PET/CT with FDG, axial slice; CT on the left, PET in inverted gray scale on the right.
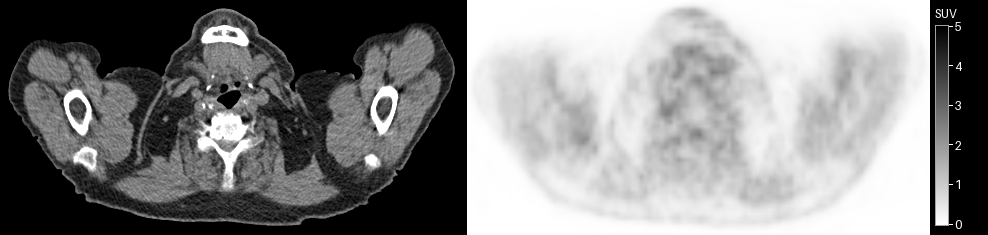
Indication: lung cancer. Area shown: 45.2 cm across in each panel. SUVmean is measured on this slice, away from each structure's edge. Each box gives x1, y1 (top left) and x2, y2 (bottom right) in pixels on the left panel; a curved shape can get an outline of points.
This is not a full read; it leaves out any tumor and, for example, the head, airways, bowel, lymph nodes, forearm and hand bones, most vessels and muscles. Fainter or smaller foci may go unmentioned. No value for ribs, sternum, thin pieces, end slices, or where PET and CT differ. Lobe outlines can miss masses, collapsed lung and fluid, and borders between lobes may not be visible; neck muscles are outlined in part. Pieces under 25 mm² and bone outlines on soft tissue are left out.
Level of the lower cervical spine.
Left paraspinal muscles (part), x1=237 y1=155 x2=266 y2=186, mean SUV 1.2. The right paraspinal muscles (part) are at x1=185 y1=153 x2=218 y2=183, mean SUV 1.2. The left humerus is at x1=371 y1=85 x2=397 y2=135, mean SUV 1.0. Right humerus x1=64 y1=89 x2=91 y2=135: mean SUV 1.0. Left scapula at x1=366 y1=156 x2=379 y2=167. Right scapula: x1=73 y1=147 x2=95 y2=170. Cervical vertebrae (parts of two levels) x1=197 y1=113 x2=253 y2=138 and x1=236 y1=132 x2=244 y2=138 and outline 201,136 206,136 222,152 228,153 244,139 261,136 263,140 236,155 232,164 232,185 224,186 230,178 225,172 224,158 212,145 199,146 197,139 and x1=199 y1=146 x2=207 y2=149: mean SUV 1.6.